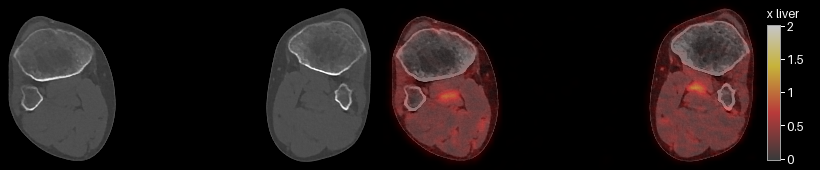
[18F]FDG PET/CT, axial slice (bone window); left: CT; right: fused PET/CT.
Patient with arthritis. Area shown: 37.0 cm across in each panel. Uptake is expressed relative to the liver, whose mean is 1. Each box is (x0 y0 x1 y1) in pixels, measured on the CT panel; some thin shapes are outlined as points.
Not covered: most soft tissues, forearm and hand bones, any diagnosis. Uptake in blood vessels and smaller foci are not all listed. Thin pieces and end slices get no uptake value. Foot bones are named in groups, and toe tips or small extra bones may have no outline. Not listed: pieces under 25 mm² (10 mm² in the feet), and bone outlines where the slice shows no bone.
Knee region.
Left fibula (335 83 353 108): mean uptake 0.1 times the liver's. Right fibula, (20 88 42 110), mean uptake 0.1 times the liver's. Left tibia (289 20 365 74): mean uptake 0.1 times the liver's. Right tibia, (14 28 93 81), mean uptake 0.1 times the liver's.